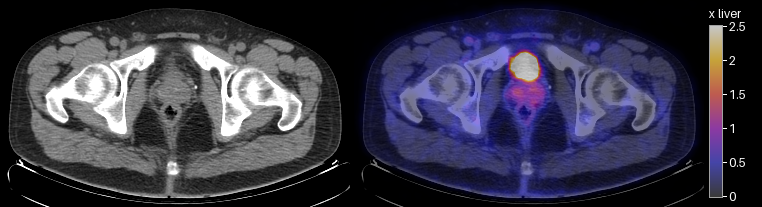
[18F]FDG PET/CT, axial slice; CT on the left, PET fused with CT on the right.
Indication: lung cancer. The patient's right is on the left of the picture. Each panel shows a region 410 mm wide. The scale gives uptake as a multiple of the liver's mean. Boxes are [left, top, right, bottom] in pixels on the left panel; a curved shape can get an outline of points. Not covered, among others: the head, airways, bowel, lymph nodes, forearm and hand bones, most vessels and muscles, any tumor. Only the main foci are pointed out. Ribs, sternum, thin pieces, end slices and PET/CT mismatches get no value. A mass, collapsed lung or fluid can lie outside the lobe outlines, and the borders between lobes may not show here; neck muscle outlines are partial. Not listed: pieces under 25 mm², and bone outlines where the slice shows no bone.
Pelvis.
[{"structure": "urinary bladder", "location": "[165, 58, 181, 77]"}, {"structure": "left femoral artery", "location": "[236, 42, 245, 50]"}, {"structure": "right femoral artery", "location": "[110, 37, 118, 45]"}, {"structure": "left femoral vein", "location": "[228, 45, 235, 54]"}, {"structure": "right femoral vein", "location": "[119, 41, 126, 49]"}, {"structure": "left gluteus maximus", "location": "[189, 123, 311, 176]", "uptake": "mean uptake 0.2 times the liver's"}, {"structure": "right gluteus maximus", "location": "[34, 119, 153, 173]", "uptake": "mean uptake 0.2 times the liver's"}, {"structure": "right gluteus medius", "location": "[29, 80, 46, 109]", "uptake": "mean uptake 0.4 times the liver's"}, {"structure": "left iliopsoas", "location": "[247, 45, 278, 77]", "uptake": "mean uptake 0.2 times the liver's"}, {"structure": "right iliopsoas", "location": "[76, 39, 107, 58]", "uptake": "mean uptake 0.3 times the liver's"}, {"structure": "left acetabulum, superior pubic ramus and ischium", "location": "outline 191,45 201,47 232,67 233,71 226,83 226,93 242,102 250,114 231,135 221,133 223,103 220,72 215,67 203,68 194,58", "uptake": "mean uptake 0.3 times the liver's"}, {"structure": "right acetabulum, superior pubic ramus and ischium", "location": "outline 150,47 155,50 153,60 144,68 136,69 126,82 125,132 115,132 94,109 120,94 121,81 110,64", "uptake": "mean uptake 0.4 times the liver's"}, {"structure": "coccyx or lowest sacrum", "location": "[168, 161, 176, 174]"}, {"structure": "left femur", "location": "[231, 67, 301, 129]", "uptake": "mean uptake 0.1 times the liver's"}, {"structure": "right femur", "location": "[46, 64, 116, 121]", "uptake": "mean uptake 0.2 times the liver's"}]